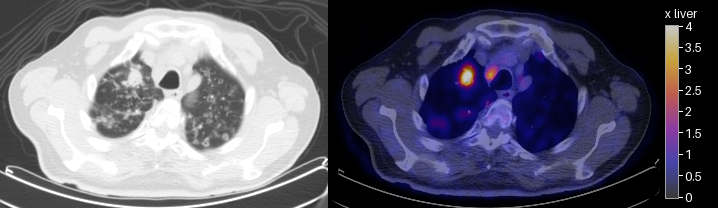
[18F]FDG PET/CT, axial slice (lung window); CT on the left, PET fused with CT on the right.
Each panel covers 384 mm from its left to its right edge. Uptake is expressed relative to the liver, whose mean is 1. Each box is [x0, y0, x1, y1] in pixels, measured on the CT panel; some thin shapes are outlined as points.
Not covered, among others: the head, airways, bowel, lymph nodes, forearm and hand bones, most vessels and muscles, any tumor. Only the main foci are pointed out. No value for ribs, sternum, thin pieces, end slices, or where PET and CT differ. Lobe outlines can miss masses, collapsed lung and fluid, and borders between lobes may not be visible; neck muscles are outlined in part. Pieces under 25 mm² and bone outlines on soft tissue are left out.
The slice passes through the chest.
On this slice:
- Lower lobe of the left lung: [185, 125, 220, 150]
- Upper lobe of the left lung: [181, 57, 245, 143]; about 0.4 x liver
- Upper lobe of the right lung: [89, 52, 163, 137]; about 0.4 x liver
- Left paraspinal muscles: [161, 148, 182, 167]; about 0.5 x liver
- Right paraspinal muscles: [128, 146, 153, 168]; about 0.5 x liver
- Left clavicle: [191, 38, 199, 43]
- Right clavicle: [146, 35, 157, 44]
- Left scapula: outline 277,122 281,122 282,127 267,137 254,160 253,165 259,175 245,177 243,166 239,163 222,165 205,172 209,166 218,166 232,159 244,160 253,155 263,143 266,127
- Right scapula: outline 50,106 64,112 65,134 77,149 85,156 93,155 102,161 112,161 115,170 108,171 102,164 88,159 75,169 68,167 65,162 73,157 73,152 63,135 60,120 48,112
- Sternum: [147, 20, 199, 38]
- Vertebrae (parts of three levels): [164, 99, 178, 107] and [150, 105, 178, 127] and [134, 129, 156, 145] and [162, 135, 184, 155] and [154, 144, 166, 149]; about 0.9 x liver
- Right ribs: [113, 42, 137, 65] and [88, 76, 95, 98] and [82, 112, 90, 129] and [130, 123, 147, 138] and [90, 138, 109, 150]
- Left ribs: outline 211,35 219,41 221,52 232,66 234,73 213,56 211,52 213,45 and [245, 90, 253, 113] and [220, 139, 238, 152] and [186, 147, 202, 159]
Focal uptake in the right lung field, in or next to the upper lobe of the right lung, at [125, 63, 143, 88]: peak above the display maximum of 4 x liver. Focal uptake in the chest, near the midline, next to the upper lobe of the right lung, at [153, 65, 166, 80]: up to 3.2 x liver.